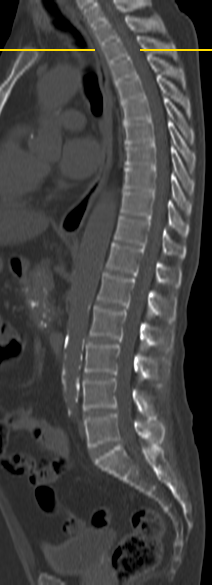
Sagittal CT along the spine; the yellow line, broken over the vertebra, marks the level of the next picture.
The slice is at T3.
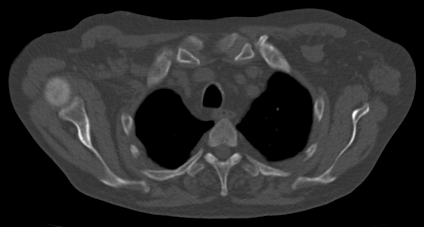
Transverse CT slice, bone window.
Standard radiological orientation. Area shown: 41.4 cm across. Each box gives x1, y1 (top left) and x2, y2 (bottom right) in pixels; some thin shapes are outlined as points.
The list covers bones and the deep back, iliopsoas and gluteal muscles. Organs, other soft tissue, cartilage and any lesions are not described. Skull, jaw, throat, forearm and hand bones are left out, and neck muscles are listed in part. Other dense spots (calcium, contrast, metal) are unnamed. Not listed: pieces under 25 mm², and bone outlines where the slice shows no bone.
The T3 vertebra is at x1=208 y1=120 x2=237 y2=146 and outline 239,156 239,161 227,171 226,193 222,194 221,179 208,160 226,161. Part of T4 at x1=188 y1=163 x2=203 y2=174 and x1=244 y1=164 x2=258 y2=176 and x1=205 y1=154 x2=216 y2=159. The left 1st rib is at x1=260 y1=41 x2=289 y2=72. The left 2nd rib is at x1=315 y1=98 x2=323 y2=122. Left 3rd rib: x1=304 y1=144 x2=315 y2=160. The left 4th rib is at x1=249 y1=158 x2=287 y2=176. Right 1st rib: x1=148 y1=55 x2=169 y2=86. Right 2nd rib: x1=122 y1=115 x2=132 y2=134. Right 3rd rib: x1=131 y1=144 x2=138 y2=157. Right 4th rib: outline 202,149 202,154 196,162 181,174 166,179 155,179 144,173 144,170 175,170. Sternum at x1=222 y1=34 x2=240 y2=48 and x1=186 y1=37 x2=202 y2=49. Left clavicle: x1=234 y1=43 x2=255 y2=60. Right clavicle: x1=174 y1=46 x2=199 y2=63. Right humerus: x1=44 y1=76 x2=73 y2=109. Left scapula at outline 365,103 369,109 358,119 353,140 332,169 334,178 327,182 295,183 298,176 318,176 332,164 351,138 352,112. Right scapula at outline 75,96 82,100 89,118 91,143 106,164 123,179 144,180 148,191 139,183 115,187 102,180 105,172 100,161 80,142 76,126 59,115 60,109. The left deep back muscles are at x1=230 y1=169 x2=260 y2=193. The right deep back muscles are at x1=185 y1=169 x2=217 y2=194.